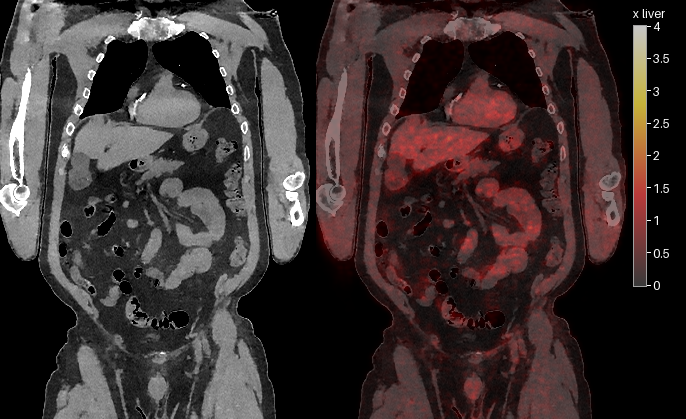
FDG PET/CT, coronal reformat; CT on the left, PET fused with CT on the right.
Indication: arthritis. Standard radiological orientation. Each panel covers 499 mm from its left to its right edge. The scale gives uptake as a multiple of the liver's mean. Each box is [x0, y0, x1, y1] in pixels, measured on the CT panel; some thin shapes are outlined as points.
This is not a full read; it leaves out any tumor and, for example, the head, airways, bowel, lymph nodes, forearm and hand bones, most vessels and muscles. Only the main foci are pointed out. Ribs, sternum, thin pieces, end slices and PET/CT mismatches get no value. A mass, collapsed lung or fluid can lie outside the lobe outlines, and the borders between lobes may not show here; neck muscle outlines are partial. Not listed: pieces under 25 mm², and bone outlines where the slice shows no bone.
The plane lies in the front part of the trunk.
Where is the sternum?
At [136, 18, 170, 38].
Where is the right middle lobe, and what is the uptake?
At [80, 80, 130, 115]; mean uptake 0.1 times the liver's.
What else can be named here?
Right ventricle: [136, 74, 180, 127]; mean uptake 0.7 times the liver's
Left humerus: [283, 170, 304, 189]; mean uptake 0.2 times the liver's
Stomach: [182, 128, 207, 149] and [129, 156, 153, 170]; mean uptake 0.8 times the liver's
Pancreas: outline 160,156 170,160 181,160 182,163 171,172 163,170 157,175 154,174 150,178 136,182 154,160; mean uptake 0.6 times the liver's
Right upper lobe: [93, 39, 146, 80]; mean uptake 0.2 times the liver's
Left external iliac or femoral artery: [200, 331, 209, 357]
Right humerus: [9, 66, 29, 200]; mean uptake 0.3 times the liver's
Liver: [73, 114, 172, 169]; here 0.9 times the whole liver's mean
Left ribs: [171, 23, 183, 35] and [200, 33, 207, 38] and [213, 49, 218, 57] and [219, 68, 225, 75] and [226, 85, 232, 94] and [232, 104, 238, 113] and [241, 121, 246, 132] and [244, 146, 248, 159]
Left iliopsoas: [213, 309, 226, 345]
Right ribs: [128, 23, 135, 32] and [104, 35, 112, 43] and [96, 53, 102, 62] and [87, 70, 93, 79] and [82, 88, 89, 98] and [74, 105, 81, 114] and [66, 123, 73, 134] and [61, 144, 68, 157]
Myocardium: [166, 89, 201, 124]; mean uptake 0.9 times the liver's
Right atrium: [127, 86, 135, 103]
Left upper lobe: [152, 31, 229, 107]; mean uptake 0.1 times the liver's
Gallbladder: [71, 151, 88, 169]; mean uptake 0.6 times the liver's
Left femoral vein: [193, 339, 201, 360]
Left ventricle: [174, 94, 196, 119]; mean uptake 0.9 times the liver's